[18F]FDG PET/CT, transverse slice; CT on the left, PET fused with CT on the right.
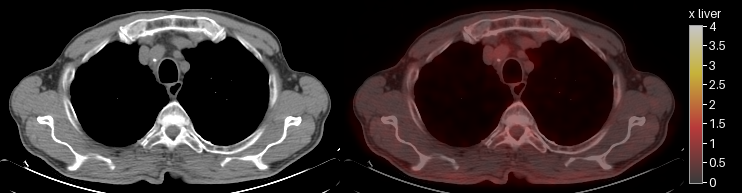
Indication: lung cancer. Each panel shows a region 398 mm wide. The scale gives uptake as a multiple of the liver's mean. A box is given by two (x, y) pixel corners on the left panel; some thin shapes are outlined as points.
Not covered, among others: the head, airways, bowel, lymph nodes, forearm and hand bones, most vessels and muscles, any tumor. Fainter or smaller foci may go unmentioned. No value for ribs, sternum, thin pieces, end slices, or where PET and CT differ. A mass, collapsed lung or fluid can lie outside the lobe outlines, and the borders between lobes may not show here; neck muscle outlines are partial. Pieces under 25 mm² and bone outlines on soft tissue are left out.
Chest.
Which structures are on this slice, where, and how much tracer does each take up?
Left upper lobe, (177, 39)-(268, 144), mean uptake 0.2 times the liver's. Right upper lobe (71, 43)-(168, 144): mean uptake 0.2 times the liver's. Left deep back muscles (174, 146)-(198, 164): mean uptake 0.3 times the liver's. Right deep back muscles, (140, 145)-(165, 163), mean uptake 0.3 times the liver's. The left scapula is at outline (288, 116) (299, 117) (300, 122) (288, 126) (284, 137) (265, 151) (263, 161) (266, 168) (260, 168) (250, 159) (232, 158) (222, 163) (228, 156) (257, 154) (277, 141) (282, 135) (284, 121). The right scapula is at outline (42, 116) (50, 116) (53, 119) (54, 135) (74, 151) (101, 155) (108, 158) (113, 167) (107, 161) (93, 157) (83, 160) (76, 168) (69, 169) (74, 161) (72, 151) (53, 138) (49, 125) (38, 121). The sternum is at (142, 15)-(201, 34). Vertebrae (parts of two levels) (158, 102)-(188, 125) and outline (164, 125) (164, 133) (171, 141) (184, 128) (200, 146) (201, 151) (197, 152) (182, 141) (159, 142) (145, 148) (146, 141): mean uptake 0.5 times the liver's. The right ribs are at (82, 43)-(105, 61) and (63, 70)-(73, 86) and (66, 103)-(78, 128) and (147, 121)-(159, 136). The left ribs are at (240, 40)-(261, 60) and (269, 80)-(275, 104) and outline (190, 122) (192, 129) (206, 142) (231, 148) (235, 148) (251, 135) (259, 134) (252, 143) (237, 151) (212, 152) (205, 149) (188, 131) (187, 125).